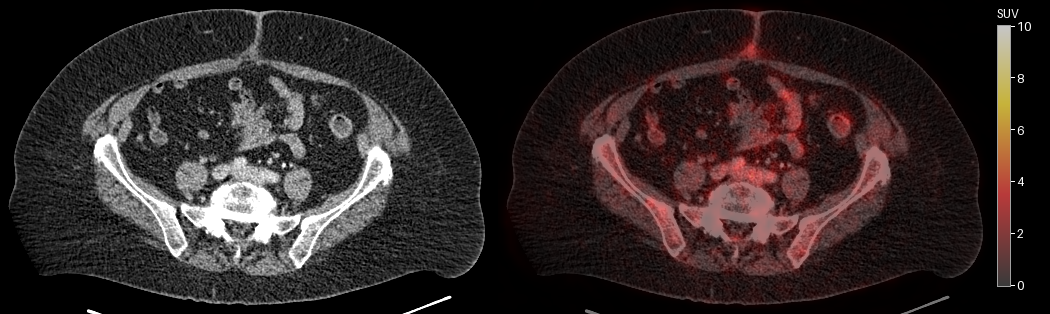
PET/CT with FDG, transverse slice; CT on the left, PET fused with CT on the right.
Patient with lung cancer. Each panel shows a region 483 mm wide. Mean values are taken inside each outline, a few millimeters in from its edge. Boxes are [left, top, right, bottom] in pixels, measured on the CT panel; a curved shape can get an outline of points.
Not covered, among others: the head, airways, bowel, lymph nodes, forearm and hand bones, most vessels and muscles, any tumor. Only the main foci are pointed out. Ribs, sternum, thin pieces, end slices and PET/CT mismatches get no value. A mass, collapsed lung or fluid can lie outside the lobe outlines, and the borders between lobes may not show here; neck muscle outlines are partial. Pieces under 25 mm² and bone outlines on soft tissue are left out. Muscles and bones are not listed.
Pelvic level.
Anatomy and uptake:
- Left iliac artery: [261, 169, 280, 182]
- Right common iliac artery: [233, 157, 246, 167]
- Left common iliac vein: [232, 166, 265, 183]; SUVmean 3.0
- Right common iliac vein: [212, 164, 231, 180]; SUVmean 2.0